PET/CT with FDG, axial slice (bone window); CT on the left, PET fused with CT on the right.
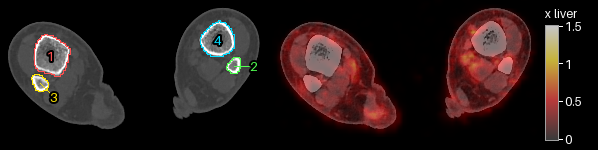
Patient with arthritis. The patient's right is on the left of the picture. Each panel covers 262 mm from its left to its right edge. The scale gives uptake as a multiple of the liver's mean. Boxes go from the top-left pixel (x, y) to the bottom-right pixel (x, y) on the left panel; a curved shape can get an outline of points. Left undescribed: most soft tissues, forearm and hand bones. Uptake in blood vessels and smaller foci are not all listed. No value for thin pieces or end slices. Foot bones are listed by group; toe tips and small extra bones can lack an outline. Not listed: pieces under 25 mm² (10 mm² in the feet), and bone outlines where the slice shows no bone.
Lower legs.
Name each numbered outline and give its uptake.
1: right tibia, mean uptake 0.1 times the liver's
2: left fibula
3: right fibula, mean uptake 0.2 times the liver's
4: left tibia, mean uptake 0.1 times the liver's